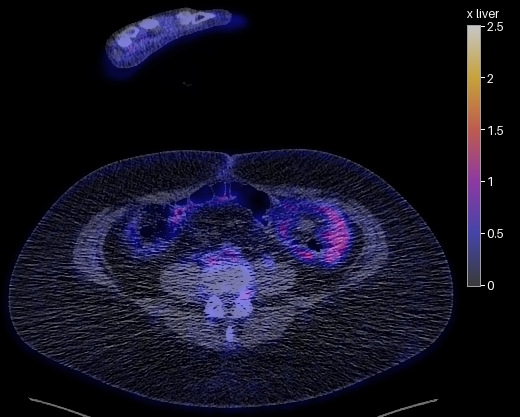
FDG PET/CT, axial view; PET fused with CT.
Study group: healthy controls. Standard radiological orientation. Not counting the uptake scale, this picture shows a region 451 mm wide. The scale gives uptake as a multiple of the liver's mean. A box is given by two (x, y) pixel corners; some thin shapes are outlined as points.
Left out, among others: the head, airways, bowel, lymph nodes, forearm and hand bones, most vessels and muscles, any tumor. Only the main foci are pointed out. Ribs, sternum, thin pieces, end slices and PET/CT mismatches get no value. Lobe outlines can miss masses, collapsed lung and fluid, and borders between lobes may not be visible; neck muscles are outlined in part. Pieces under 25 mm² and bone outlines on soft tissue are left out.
Abdomen.
Left common iliac artery at (232, 246)-(240, 252). Right common iliac artery: (221, 241)-(231, 251). The inferior vena cava is at (201, 252)-(219, 262). Left deep back muscles, (238, 307)-(294, 346), mean uptake 0.2 times the liver's. Right deep back muscles, (167, 310)-(223, 346), mean uptake 0.2 times the liver's. Left psoas (253, 260)-(292, 292): mean uptake 0.2 times the liver's. The right psoas is at (161, 263)-(201, 300), mean uptake 0.2 times the liver's. Vertebrae (parts of two levels): outline (236, 266) (248, 272) (249, 279) (243, 292) (251, 304) (251, 311) (236, 302) (241, 296) (240, 291) (213, 289) (212, 286) (226, 280) (222, 279) (222, 272) (226, 272) (227, 277) (232, 273) (235, 275) (239, 271) and (206, 297)-(218, 312) and (233, 304)-(246, 317) and (210, 306)-(223, 317) and (226, 326)-(232, 340).